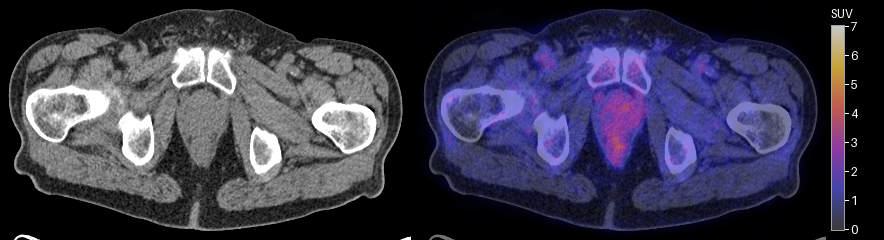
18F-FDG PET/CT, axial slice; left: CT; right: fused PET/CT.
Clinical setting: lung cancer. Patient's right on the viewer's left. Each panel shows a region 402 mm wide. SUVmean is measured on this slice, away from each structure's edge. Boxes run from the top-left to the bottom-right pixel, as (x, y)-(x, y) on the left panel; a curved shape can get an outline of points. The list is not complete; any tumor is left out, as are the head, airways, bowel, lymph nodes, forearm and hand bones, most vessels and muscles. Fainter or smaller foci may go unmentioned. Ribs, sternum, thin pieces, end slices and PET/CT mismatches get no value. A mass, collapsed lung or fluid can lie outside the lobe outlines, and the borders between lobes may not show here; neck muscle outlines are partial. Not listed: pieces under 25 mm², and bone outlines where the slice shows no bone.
Pelvis.
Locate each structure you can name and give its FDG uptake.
Right femoral artery: (121, 49)-(131, 58). The left gluteus maximus is at (220, 156)-(370, 209), SUVmean 0.7. Right gluteus maximus (30, 139)-(177, 201): SUVmean 0.7. Left iliopsoas, (306, 78)-(331, 100), SUVmean 0.9. Right iliopsoas, (81, 56)-(112, 83), SUVmean 1.1. Left ischium (250, 127)-(280, 174): SUVmean 1.4. Left pubic bone, (207, 50)-(236, 95), SUVmean 1.9. Right ischium, (120, 115)-(153, 164), SUVmean 1.5. The right pubic bone is at (172, 49)-(203, 88), SUVmean 2.0. The left femur is at (311, 101)-(376, 153), SUVmean 0.7. Right femur, (26, 85)-(111, 142) and (110, 88)-(123, 102), SUVmean 1.0.